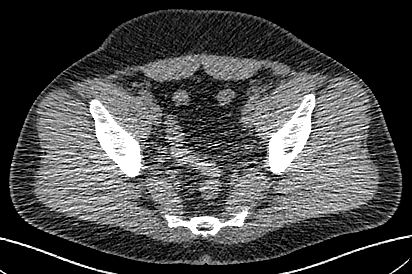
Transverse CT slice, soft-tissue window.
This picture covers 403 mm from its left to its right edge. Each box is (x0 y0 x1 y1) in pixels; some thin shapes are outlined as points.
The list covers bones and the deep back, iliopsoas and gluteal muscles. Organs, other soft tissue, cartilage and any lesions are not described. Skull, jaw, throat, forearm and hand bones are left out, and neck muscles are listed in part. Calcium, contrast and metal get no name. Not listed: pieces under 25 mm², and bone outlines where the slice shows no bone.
The slice passes through the pelvis.
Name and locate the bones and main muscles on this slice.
Anatomy:
Left ilium: (268 94 315 173)
Right ilium: (89 99 139 176)
Sacrum: (165 211 247 235)
Left gluteus maximus: outline 367,163 375,176 375,186 358,203 294,219 256,238 248,238 243,233 248,220 282,197 329,187
Right gluteus maximus: (39 177 167 238)
Left gluteus medius: (288 88 367 187)
Right gluteus medius: (37 108 93 186)
Left gluteus minimus: (302 96 332 161)
Right gluteus minimus: outline 74,102 81,105 93,139 112,160 116,172 94,162 74,141 68,121 68,108
Left iliopsoas: (253 74 313 133)
Right iliopsoas: (85 80 149 136)